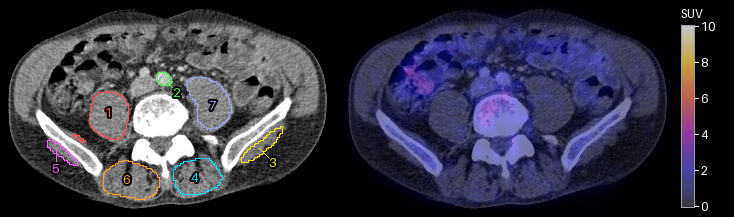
18F-FDG PET/CT, axial slice; CT on the left, PET fused with CT on the right.
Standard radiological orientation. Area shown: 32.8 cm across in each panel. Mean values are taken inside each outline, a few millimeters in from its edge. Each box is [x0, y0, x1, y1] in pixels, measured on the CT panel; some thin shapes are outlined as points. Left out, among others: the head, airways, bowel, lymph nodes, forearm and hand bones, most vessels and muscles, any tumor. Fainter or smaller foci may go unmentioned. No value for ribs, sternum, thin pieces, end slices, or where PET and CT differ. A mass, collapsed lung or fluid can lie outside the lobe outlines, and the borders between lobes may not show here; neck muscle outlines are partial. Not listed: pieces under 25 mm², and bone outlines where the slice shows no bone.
Level of the iliac crests.
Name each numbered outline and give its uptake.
1: right psoas and iliacus, mean SUV 0.8
2: left common iliac artery
3: left gluteus medius
4: left paraspinal muscles, mean SUV 0.9
5: right gluteus medius
6: right paraspinal muscles, mean SUV 0.7
7: left psoas muscle, mean SUV 0.8
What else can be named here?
Right common iliac artery: [140, 68, 149, 77]
Left common iliac vein: [147, 78, 154, 85]
Left iliac bone: outline 287,97 291,102 285,116 250,142 240,152 236,164 228,171 224,170 221,157 227,143 259,123; mean SUV 1.6
Right iliac bone: outline 36,109 99,160 102,168 97,176 43,130 36,119; mean SUV 1.9
Vertebrae (parts of two levels): [133, 95, 183, 136] and [173, 135, 194, 154] and [204, 135, 217, 143] and [132, 140, 148, 159] and outline 175,143 180,144 186,154 174,162 165,158 168,174 163,174 160,162 152,164 140,159 141,151 146,146 158,157 165,158; mean SUV 2.3